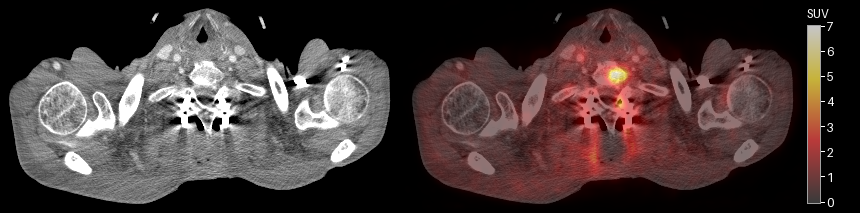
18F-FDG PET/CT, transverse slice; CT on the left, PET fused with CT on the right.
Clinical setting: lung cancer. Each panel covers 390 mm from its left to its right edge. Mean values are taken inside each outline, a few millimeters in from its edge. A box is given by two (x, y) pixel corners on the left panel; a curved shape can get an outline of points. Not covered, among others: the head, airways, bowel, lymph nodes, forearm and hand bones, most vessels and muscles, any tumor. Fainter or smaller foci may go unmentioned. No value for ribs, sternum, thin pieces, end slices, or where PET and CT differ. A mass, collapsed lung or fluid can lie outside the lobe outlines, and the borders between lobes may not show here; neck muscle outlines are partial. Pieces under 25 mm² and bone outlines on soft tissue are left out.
Lower neck.
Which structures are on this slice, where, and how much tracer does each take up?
Structures:
- Left thyroid lobe: (223, 48)-(230, 55)
- Left deep back muscles (part): (214, 138)-(236, 154); SUVmean 2.0
- Right deep back muscles (part): (171, 135)-(183, 155)
- Left clavicle: (267, 66)-(287, 113); SUVmean 0.5
- Right clavicle: (117, 72)-(143, 126); SUVmean 0.7
- Left humerus: (323, 74)-(368, 123); SUVmean 0.4
- Right humerus: (38, 82)-(86, 136); SUVmean 0.3
- Left scapula: (295, 100)-(342, 130) and (331, 139)-(356, 162); SUVmean 0.5
- Right scapula: (70, 93)-(117, 138) and (64, 151)-(90, 174); SUVmean 0.6
- Vertebrae (parts of two levels): (188, 61)-(223, 85) and (215, 86)-(240, 103) and outline (187, 87) (192, 89) (199, 103) (214, 110) (211, 133) (205, 131) (201, 117) (187, 105) (186, 99) (184, 102) (184, 98) (180, 96) (176, 96) (174, 100) (168, 99) (173, 92)
- Right rib: (148, 85)-(176, 100)
- Left rib: (231, 81)-(265, 96)
A focus of increased uptake lies at the edge of the spine, at (206, 65)-(227, 87); peak SUV 6.8 in this picture. A focus of increased uptake lies in the lower neck, near the midline, next to the spine, at (211, 94)-(222, 111); peak SUV 4.5 in this picture. There is a focus of increased uptake in the lower neck, right of the midline, behind the spine (peak SUV 3.2 in this picture), at (184, 137)-(194, 168). At the edge of a vertebra, degenerative change or muscle can take up FDG; infection, inflammation or a tumor can look the same.